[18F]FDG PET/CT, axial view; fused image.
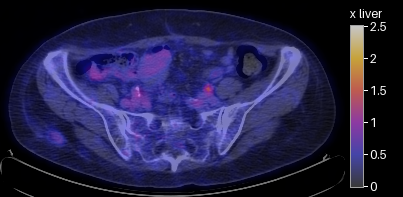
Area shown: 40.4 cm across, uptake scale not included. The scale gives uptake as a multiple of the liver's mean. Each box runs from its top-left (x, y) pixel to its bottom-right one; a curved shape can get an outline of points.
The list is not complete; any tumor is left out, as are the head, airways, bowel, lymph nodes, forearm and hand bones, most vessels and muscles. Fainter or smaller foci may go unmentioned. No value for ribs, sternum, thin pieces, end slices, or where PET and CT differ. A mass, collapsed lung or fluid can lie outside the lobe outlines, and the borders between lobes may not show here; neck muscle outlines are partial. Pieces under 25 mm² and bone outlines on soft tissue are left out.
The slice passes through the pelvis.
Left iliac artery at (209, 90) to (218, 104). Right iliac artery at (121, 97) to (129, 105). Left iliac vein at (197, 93) to (210, 104). Right iliac vein at (131, 96) to (142, 106). Left deep back muscles at (181, 162) to (195, 170). Right deep back muscles at (144, 161) to (168, 171). The left gluteus maximus is at outline (271, 122) (276, 122) (276, 127) (269, 137) (238, 157) (223, 161) (248, 133), mean uptake 0.3 times the liver's. The right gluteus maximus is at outline (75, 128) (100, 139) (121, 159) (122, 164) (108, 161) (81, 142) (74, 134), mean uptake 0.3 times the liver's. Left gluteus medius outline (301, 66) (306, 70) (306, 82) (298, 101) (287, 111) (244, 131) (245, 121) (250, 113) (283, 88): mean uptake 0.3 times the liver's. The right gluteus medius is at outline (41, 77) (71, 102) (92, 113) (101, 122) (104, 133) (98, 134) (56, 114) (39, 90) (38, 80), mean uptake 0.3 times the liver's. The left iliopsoas is at (216, 67) to (277, 101), mean uptake 0.3 times the liver's. Right iliopsoas (76, 81) to (118, 104): mean uptake 0.3 times the liver's. The left ilium is at outline (284, 47) (292, 47) (299, 52) (297, 65) (277, 88) (246, 113) (238, 135) (226, 152) (220, 154) (219, 131) (224, 107) (257, 98) (276, 76), mean uptake 0.4 times the liver's. Right ilium outline (60, 50) (67, 53) (68, 75) (80, 92) (95, 102) (124, 112) (124, 132) (130, 147) (128, 159) (124, 159) (112, 144) (102, 117) (66, 92) (46, 70) (44, 60) (48, 54): mean uptake 0.5 times the liver's. Sacrum, (124, 109) to (221, 171), mean uptake 0.5 times the liver's.